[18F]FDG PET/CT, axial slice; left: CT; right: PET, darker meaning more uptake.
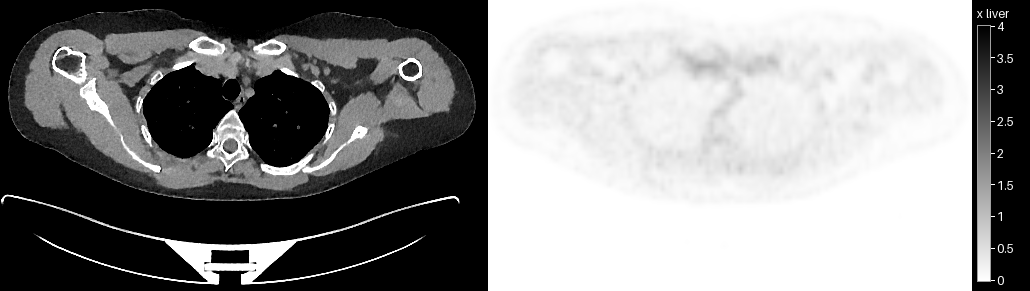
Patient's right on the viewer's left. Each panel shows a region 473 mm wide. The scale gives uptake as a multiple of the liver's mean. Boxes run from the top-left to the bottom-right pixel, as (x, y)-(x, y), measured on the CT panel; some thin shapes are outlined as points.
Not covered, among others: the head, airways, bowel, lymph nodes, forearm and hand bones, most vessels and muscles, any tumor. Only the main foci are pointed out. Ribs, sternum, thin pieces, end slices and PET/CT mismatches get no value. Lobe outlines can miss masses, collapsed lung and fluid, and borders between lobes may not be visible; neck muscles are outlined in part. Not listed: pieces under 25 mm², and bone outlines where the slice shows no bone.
Thoracic level.
Upper lobe of the left lung, (239, 70)-(329, 167), about 0.2 x liver. Upper lobe of the right lung (143, 65)-(232, 158): about 0.2 x liver. Left paraspinal muscles (232, 160)-(257, 177): about 0.5 x liver. The right paraspinal muscles are at (197, 158)-(222, 174), about 0.4 x liver. Left clavicle, (255, 40)-(285, 56), about 0.2 x liver. The right clavicle is at (190, 37)-(223, 56), about 0.3 x liver. Left humerus (399, 57)-(423, 79): about 0.1 x liver. Right humerus (52, 47)-(83, 79): about 0.1 x liver. The left scapula is at outline (359, 126) (366, 131) (360, 141) (342, 148) (328, 165) (314, 171) (304, 170) (315, 168) (326, 162) (349, 141). Right scapula at outline (89, 80) (93, 80) (94, 95) (105, 103) (111, 121) (122, 136) (126, 147) (143, 162) (159, 166) (159, 171) (150, 170) (133, 159) (124, 147) (117, 131) (102, 116) (92, 112) (86, 97) (81, 95) (84, 83). Vertebrae (parts of two levels) at (219, 113)-(242, 127) and (212, 128)-(246, 171). Right ribs: (172, 61)-(191, 70) and (151, 72)-(162, 83) and (137, 97)-(142, 113) and (141, 126)-(151, 145) and (211, 135)-(216, 144). Left ribs at (282, 68)-(297, 76) and (312, 81)-(324, 91) and (329, 103)-(334, 114) and (325, 124)-(333, 140) and (244, 136)-(249, 145) and outline (309, 155) (311, 155) (310, 159) (299, 170) (291, 174) (269, 173) (259, 167) (261, 164) (275, 168) (287, 168) (304, 160).